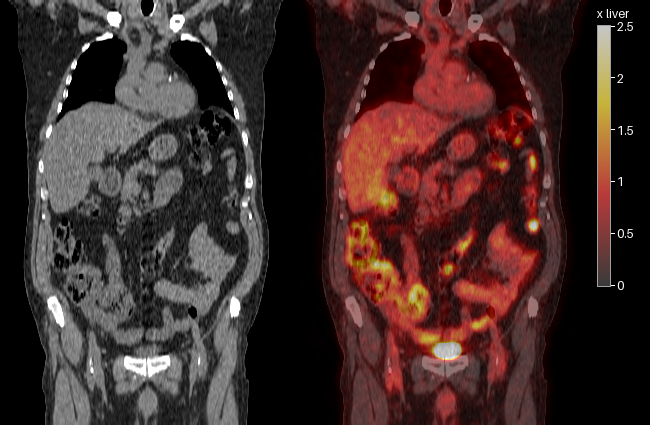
PET/CT with FDG, coronal slice; left: CT; right: fused PET/CT.
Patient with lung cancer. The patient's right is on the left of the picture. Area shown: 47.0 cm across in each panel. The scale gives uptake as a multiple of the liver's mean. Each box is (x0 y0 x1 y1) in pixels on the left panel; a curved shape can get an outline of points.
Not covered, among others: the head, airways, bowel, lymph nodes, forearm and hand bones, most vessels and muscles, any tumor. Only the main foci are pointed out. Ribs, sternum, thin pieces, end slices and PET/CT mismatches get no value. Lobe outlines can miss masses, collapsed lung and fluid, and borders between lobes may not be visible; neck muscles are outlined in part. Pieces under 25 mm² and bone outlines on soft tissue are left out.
The plane lies in the middle of the trunk.
Outlined structures:
- Urinary bladder: (136 347 158 358); peak over 2.5 x liver, where the scale ends
- Gallbladder: (88 166 101 180); mean uptake 0.4 times the liver's
- Liver: (44 103 159 215); here 1.0 times the whole liver's mean
- Right lower lobe: (61 97 82 115)
- Right middle lobe: (69 78 115 99); mean uptake 0.2 times the liver's
- Left upper lobe: (171 41 232 111); mean uptake 0.2 times the liver's
- Right upper lobe: (72 41 125 80); mean uptake 0.2 times the liver's
- Pancreas: outline 141,159 154,162 157,174 144,174 143,171 137,172 132,184 131,196 133,202 130,202 129,199 126,200 126,205 130,206 131,215 129,218 122,218 120,206 122,205 121,187 124,183 124,175 135,165 135,162 140,162; mean uptake 0.6 times the liver's
- Stomach: (148 134 177 161); mean uptake 0.7 times the liver's
- Left thyroid lobe: (148 3 161 24)
- Right thyroid lobe: (128 0 142 18); mean uptake 0.4 times the liver's
- Myocardium: (150 78 196 118); mean uptake 0.5 times the liver's
- Right atrium: (114 75 145 111); mean uptake 0.7 times the liver's
- Left ventricle: (152 87 188 111); mean uptake 0.7 times the liver's
- Right ventricle: (143 97 150 111)
- Aorta: (127 44 153 93); mean uptake 0.7 times the liver's
- Left external iliac or femoral artery: (192 322 206 374); mean uptake 0.7 times the liver's
- Right external iliac or femoral artery: (86 331 95 386)
- Left femoral vein: (190 350 197 374)
- Right femoral vein: (94 347 103 383); mean uptake 0.7 times the liver's
- Inferior vena cava: (131 112 133 115)
- Portal and splenic vein: (108 147 116 152)
- Main pulmonary artery: (147 62 164 83); mean uptake 0.8 times the liver's
- Left iliopsoas: (213 309 230 349)
- Right iliopsoas: (64 319 82 365); mean uptake 0.3 times the liver's
- Left pubic bone: (148 356 169 377); mean uptake 0.2 times the liver's
- Left ilium: (230 297 239 315)
- Right pubic bone: (124 359 145 374); mean uptake 0.3 times the liver's
- Right ilium: (48 297 63 324); mean uptake 0.3 times the liver's
- Left clavicle: (170 16 183 30)
- Right clavicle: (108 12 120 24)
- Right ribs: (97 34 111 40) and (83 44 88 52) and (71 59 76 68) and (66 75 70 83) and (64 91 67 99) and (58 103 60 111) and (46 125 50 136) and (39 159 42 171) and (41 187 45 196)
- Left ribs: (183 34 196 40) and (206 47 210 55) and (216 62 221 71) and (222 78 226 83) and (228 91 232 99) and (234 109 238 118) and (243 131 247 143) and (246 175 251 186)
There is also increased uptake at (75 259 90 268), (232 222 239 227), (113 291 116 302), (148 266 151 271) and (233 159 235 161) (highest among them: peak over 2.5 x liver, where the scale ends), outside the named organs.